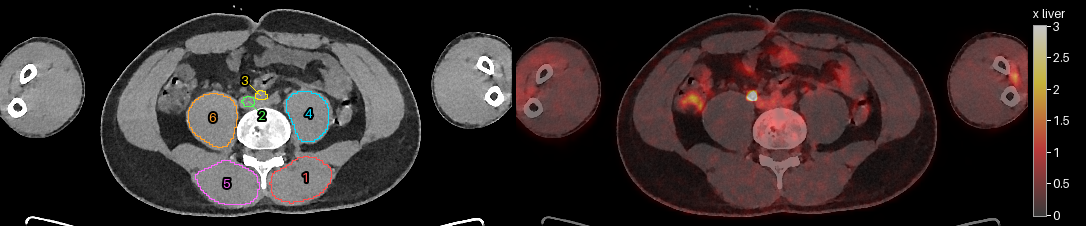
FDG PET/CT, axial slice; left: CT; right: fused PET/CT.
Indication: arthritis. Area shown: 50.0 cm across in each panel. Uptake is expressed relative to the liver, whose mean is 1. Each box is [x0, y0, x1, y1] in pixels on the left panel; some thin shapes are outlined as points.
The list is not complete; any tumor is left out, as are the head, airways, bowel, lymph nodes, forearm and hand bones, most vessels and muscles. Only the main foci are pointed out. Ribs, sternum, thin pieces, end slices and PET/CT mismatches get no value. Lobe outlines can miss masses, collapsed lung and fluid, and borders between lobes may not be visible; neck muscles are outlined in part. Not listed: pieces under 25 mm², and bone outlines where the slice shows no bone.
Abdominal level.
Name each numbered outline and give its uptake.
1: left paraspinal muscles, about 0.3 x liver
2: right common iliac vein
3: right common iliac artery
4: left psoas muscle, about 0.2 x liver
5: right paraspinal muscles, about 0.2 x liver
6: right psoas muscle, about 0.2 x liver
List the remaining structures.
Left common iliac artery: [269, 93, 280, 104]
Left common iliac vein: [257, 100, 268, 106]
Vertebra: [236, 109, 291, 149] and outline 244,158 252,158 258,164 266,164 275,158 280,158 284,164 272,168 264,181 266,187 262,187 261,176 254,167 245,166; about 0.7 x liver
There is also increased uptake at [231, 91, 240, 100] (peak above the display maximum of 3 x liver), outside the named organs.